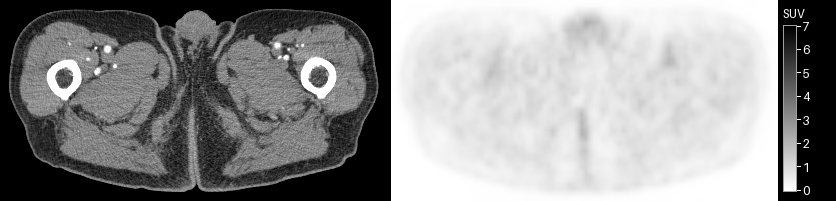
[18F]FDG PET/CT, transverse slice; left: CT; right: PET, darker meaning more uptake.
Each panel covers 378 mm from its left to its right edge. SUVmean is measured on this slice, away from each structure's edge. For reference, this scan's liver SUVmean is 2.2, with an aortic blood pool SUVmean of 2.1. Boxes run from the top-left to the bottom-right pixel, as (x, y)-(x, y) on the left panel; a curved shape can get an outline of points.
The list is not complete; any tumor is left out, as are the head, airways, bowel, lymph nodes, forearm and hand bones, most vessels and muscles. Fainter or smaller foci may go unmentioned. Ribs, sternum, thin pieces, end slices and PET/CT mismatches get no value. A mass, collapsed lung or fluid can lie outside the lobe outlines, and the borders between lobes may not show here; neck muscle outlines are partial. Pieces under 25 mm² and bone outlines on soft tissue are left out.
Upper thighs.
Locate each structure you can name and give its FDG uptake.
[{"structure": "left gluteus maximus", "location": "(231, 111)-(324, 172)", "uptake": "SUVmean 0.7"}, {"structure": "right gluteus maximus", "location": "(62, 119)-(158, 170)", "uptake": "SUVmean 0.7"}, {"structure": "left femur", "location": "(301, 57)-(336, 98)", "uptake": "SUVmean 0.8"}, {"structure": "right femur", "location": "(47, 59)-(81, 99)", "uptake": "SUVmean 0.7"}]